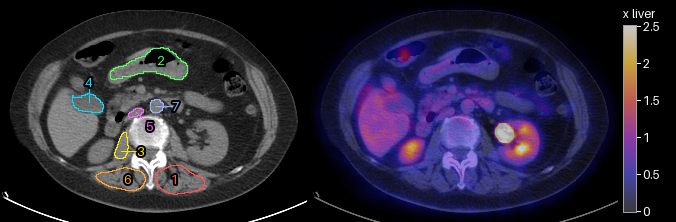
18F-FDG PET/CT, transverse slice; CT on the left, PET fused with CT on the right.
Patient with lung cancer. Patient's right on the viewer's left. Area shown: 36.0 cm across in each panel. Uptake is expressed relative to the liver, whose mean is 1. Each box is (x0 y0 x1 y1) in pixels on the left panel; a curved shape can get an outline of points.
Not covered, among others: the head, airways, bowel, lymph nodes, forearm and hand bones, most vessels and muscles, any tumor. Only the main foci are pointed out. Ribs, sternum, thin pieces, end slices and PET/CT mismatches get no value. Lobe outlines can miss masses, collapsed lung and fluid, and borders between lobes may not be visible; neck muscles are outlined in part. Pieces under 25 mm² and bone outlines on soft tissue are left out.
Abdomen.
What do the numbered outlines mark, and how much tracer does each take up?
1: left deep back muscles, mean uptake 0.4 times the liver's
2: stomach, mean uptake 0.5 times the liver's
3: right psoas
4: gallbladder, mean uptake 0.7 times the liver's
5: inferior vena cava
6: right deep back muscles, mean uptake 0.4 times the liver's
7: aorta
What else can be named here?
Left kidney: (187 120 227 165); mean uptake 1.4 times the liver's
Right kidney: (87 139 113 162); mean uptake 1.7 times the liver's
Liver: (47 90 98 156) and (129 48 151 59); here 1.0 times the whole liver's mean
Pancreas: (115 93 148 110); mean uptake 0.7 times the liver's
Left psoas: (170 132 184 156)
Vertebrae (parts of two levels): (130 116 167 165) and (131 152 140 167) and outline 157,156 161,160 162,165 153,168 151,179 153,185 149,188 146,185 149,181 149,176 142,166 136,166 136,160 140,158 149,164
Right rib: (59 158 65 162)
Left rib: (232 167 241 172)
Increased uptake in or close to the left kidney lies at (184 123 203 142) and (205 144 216 153); brightest of these: peak above 2.5 times the liver's mean, the top of the scale.